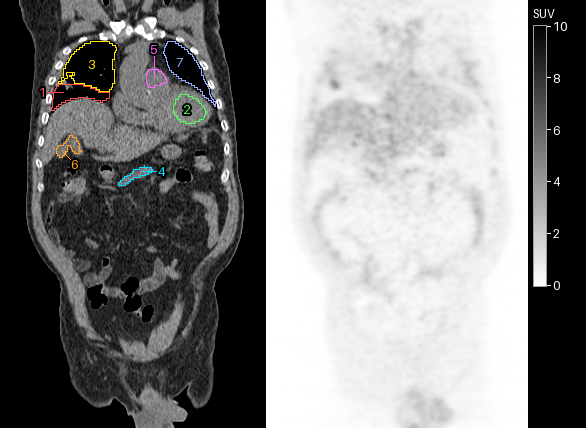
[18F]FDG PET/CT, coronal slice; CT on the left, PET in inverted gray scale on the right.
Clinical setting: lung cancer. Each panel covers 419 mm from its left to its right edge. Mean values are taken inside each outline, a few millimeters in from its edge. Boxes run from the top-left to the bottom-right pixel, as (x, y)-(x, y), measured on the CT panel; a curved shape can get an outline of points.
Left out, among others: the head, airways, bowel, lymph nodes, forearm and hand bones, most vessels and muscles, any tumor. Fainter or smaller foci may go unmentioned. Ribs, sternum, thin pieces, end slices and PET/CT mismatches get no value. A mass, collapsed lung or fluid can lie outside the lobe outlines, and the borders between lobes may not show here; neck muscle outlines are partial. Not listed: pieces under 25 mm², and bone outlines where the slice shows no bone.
The plane lies in the middle of the trunk.
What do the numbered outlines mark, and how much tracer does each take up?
1: right middle lobe, SUVmean 0.7 away from the focus
2: left ventricle, SUVmean 1.8
3: right upper lobe, SUVmean 1.2
4: pancreas, SUVmean 2.0
5: pulmonary artery, SUVmean 1.8
6: gallbladder, SUVmean 1.6
7: left upper lobe, SUVmean 1.1
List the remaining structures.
Liver: (41, 99)-(166, 164); SUVmean 2.4
Stomach: (161, 145)-(181, 159) and (105, 176)-(109, 177); SUVmean 2.0
Myocardium: (158, 86)-(211, 130); SUVmean 1.7
Right atrium: (112, 94)-(140, 125); SUVmean 2.3
Right ventricle: (141, 81)-(176, 132); SUVmean 2.1
Aorta: (119, 47)-(148, 106); SUVmean 1.9
Portal and splenic vein: (98, 148)-(104, 153)
Left clavicle: (144, 17)-(155, 29)
Right clavicle: (110, 21)-(125, 35); SUVmean 2.1
Sternum: (135, 24)-(151, 38) and (124, 26)-(132, 35)
Right ribs: (100, 32)-(106, 40) and (79, 38)-(85, 42) and (63, 49)-(69, 53) and (55, 62)-(62, 68) and (49, 77)-(54, 83) and (46, 94)-(50, 102) and (42, 113)-(47, 123) and (38, 137)-(42, 145) and (37, 160)-(40, 166) and (37, 182)-(41, 190)
Left ribs: (160, 30)-(165, 37) and (176, 38)-(182, 42) and (190, 49)-(197, 53) and (200, 62)-(207, 68) and (208, 81)-(213, 89) and (216, 99)-(220, 108) and (221, 120)-(226, 130) and (224, 145)-(227, 153) and (221, 169)-(227, 179)
There is a focus of increased uptake at the edge of the right middle lobe (peak SUV 4.3 in this picture), at (65, 81)-(72, 87).